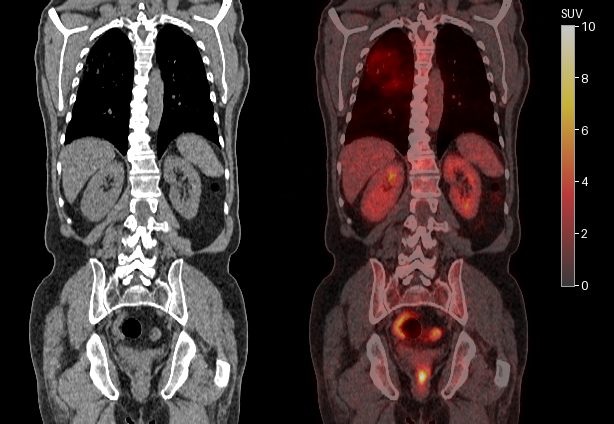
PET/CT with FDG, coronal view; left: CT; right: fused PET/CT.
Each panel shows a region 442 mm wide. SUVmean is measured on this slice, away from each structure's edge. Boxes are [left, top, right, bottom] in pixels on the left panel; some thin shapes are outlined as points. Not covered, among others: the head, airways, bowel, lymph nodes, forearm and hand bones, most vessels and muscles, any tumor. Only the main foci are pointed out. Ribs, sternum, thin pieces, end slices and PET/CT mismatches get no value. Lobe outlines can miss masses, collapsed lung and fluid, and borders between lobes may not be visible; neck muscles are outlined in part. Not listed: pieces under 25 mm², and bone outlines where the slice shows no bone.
The plane lies in the back part of the trunk.
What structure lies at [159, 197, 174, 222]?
Left psoas, SUVmean 0.6.
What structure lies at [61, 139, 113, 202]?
Liver, SUVmean 2.0.
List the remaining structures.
Right ilium: [89, 259, 106, 324]; SUVmean 1.5
Sacrum: [103, 272, 171, 312] and [139, 276, 149, 284] and [123, 276, 131, 284]; SUVmean 1.6
Left deep back muscles: [145, 0, 162, 18] and [153, 242, 172, 256]; SUVmean 0.8
Right scapula: outline 51,8 54,9 58,20 64,28 84,28 81,31 70,33 64,45 59,79 62,99 61,110 59,110 59,69 64,36 48,14; SUVmean 0.7
Urinary bladder: [140, 353, 147, 355]
Right gluteus medius: [62, 263, 92, 325]; SUVmean 0.5
Left femur: [214, 358, 229, 387]; SUVmean 0.4
Left ilium: [168, 259, 186, 324]; SUVmean 1.8
Right hip bone: [86, 334, 117, 399]; SUVmean 1.1
Spleen: [176, 133, 222, 175]; SUVmean 2.0
Left gluteus medius: [182, 265, 224, 350]; SUVmean 0.6
Right deep back muscles: [101, 225, 125, 265] and [118, 0, 137, 20]; SUVmean 0.6
Left scapula: outline 223,0 230,0 230,3 216,29 224,62 223,74 226,84 224,102 222,100 224,93 222,56 214,28 204,20 195,20 193,18 197,15 203,19 213,19 218,14; SUVmean 0.7
Left ribs: outline 163,15 172,17 178,21 182,21 191,28 191,31 182,25 178,25 177,23 161,22 and [153, 28, 156, 37] and [197, 41, 204, 50] and [203, 56, 207, 63] and [206, 73, 212, 82] and [210, 92, 214, 102] and [213, 113, 218, 123] and [219, 137, 222, 145] and [225, 169, 228, 177] and [225, 203, 226, 213]
Right upper lobe: [82, 28, 132, 83]; SUVmean 1.1
Right psoas: [119, 189, 128, 207]
Left gluteus maximus: [225, 323, 235, 357]; SUVmean 0.4
Left lower lobe: [156, 26, 219, 157]; SUVmean 0.5
Vertebrae (parts of 17 levels): [139, 4, 142, 8] and [137, 11, 145, 20] and [142, 15, 162, 29] and [120, 17, 138, 29] and [133, 30, 153, 50] and [135, 51, 153, 65] and [135, 66, 150, 80] and [134, 79, 146, 91] and [131, 92, 145, 106] and [131, 107, 147, 121] and [129, 122, 147, 138] and [128, 137, 152, 155] and [128, 156, 157, 172] and [129, 176, 160, 196] and [129, 199, 135, 211] and [147, 199, 157, 211] and [123, 216, 133, 226] and [149, 218, 168, 230] and [131, 221, 135, 230] and [128, 227, 152, 247] and [122, 238, 124, 243] and outline 137,246 144,259 152,259 155,257 153,264 144,264 139,256 134,256 130,260 126,260 124,264 121,264 121,255 128,257 and [118, 255, 120, 264] and [118, 261, 153, 277]; SUVmean 2.1
Left hip bone: [161, 330, 195, 399]; SUVmean 1.2
Left kidney: [163, 156, 200, 219]; SUVmean 3.0
Right ribs: outline 115,19 120,21 121,27 119,25 108,27 107,29 101,31 99,35 96,35 90,40 92,34 96,30 107,26 and [128, 32, 133, 40] and [81, 49, 87, 57] and [76, 64, 81, 72] and [72, 79, 78, 87] and [70, 94, 75, 104] and [67, 113, 69, 121] and [61, 135, 64, 143] and [57, 161, 60, 173] and [59, 197, 62, 205] and [67, 218, 69, 222]
Right kidney: [81, 161, 123, 220]; SUVmean 2.8
Right lower lobe: [65, 60, 132, 153]; SUVmean 0.8
Right gluteus maximus: [43, 308, 61, 369] and [56, 400, 64, 417]; SUVmean 0.3
Aorta: [147, 69, 163, 130]; SUVmean 1.7
On PET there is increased uptake at [183, 199, 189, 209] and [189, 176, 191, 181], in or next to the left kidney (highest among them: peak SUV 5.1 in this picture). Increased uptake in or close to the right kidney lies at [107, 171, 115, 183]; peak SUV 5.8 in this picture.
Focal uptake in the right lung field, in or next to the right lower lobe, at [110, 79, 119, 87]: peak SUV 3.4 in this picture. Focal uptake in the chest, right of the midline, at [91, 53, 102, 61]: peak SUV 3.2 in this picture. Focal uptake in the chest, right of the midline, at [90, 62, 92, 65]: peak SUV 2.9 in this picture.
There is also increased uptake at [137, 370, 148, 384] (peak above SUV 10, the top of the scale), outside the named organs. Uptake is also increased at [114, 313, 130, 337] and [151, 328, 160, 337] (brightest of these: peak SUV 6.0 in this picture).